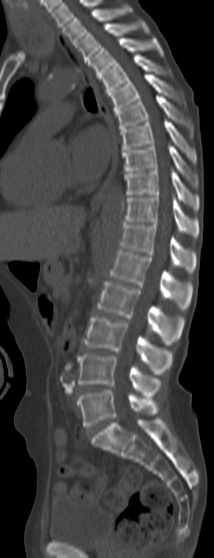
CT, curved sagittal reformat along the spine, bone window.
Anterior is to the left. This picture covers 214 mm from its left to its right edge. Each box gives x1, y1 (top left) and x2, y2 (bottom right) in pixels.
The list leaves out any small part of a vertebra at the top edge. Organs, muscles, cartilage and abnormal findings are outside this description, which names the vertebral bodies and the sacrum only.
C7: x1=46 y1=0 x2=54 y2=8 (cut by the top edge). T1 at x1=54 y1=7 x2=70 y2=24. T2 at x1=64 y1=22 x2=84 y2=39. T3: x1=78 y1=37 x2=97 y2=56. T4 at x1=91 y1=52 x2=112 y2=73. T5: x1=103 y1=67 x2=125 y2=88. T6: x1=111 y1=85 x2=138 y2=108. T7: x1=117 y1=105 x2=147 y2=125. T8 at x1=122 y1=126 x2=151 y2=146. T9 at x1=125 y1=150 x2=156 y2=170. The T10 vertebra is at x1=127 y1=172 x2=157 y2=194. T11 at x1=127 y1=198 x2=157 y2=221. T12: x1=122 y1=225 x2=154 y2=251. The L1 vertebra is at x1=111 y1=252 x2=149 y2=282. L2: x1=100 y1=283 x2=138 y2=315. L3 at x1=86 y1=318 x2=126 y2=350. L4: x1=80 y1=354 x2=115 y2=383. The L5 vertebra is at x1=79 y1=391 x2=113 y2=425. Sacrum and coccyx: x1=91 y1=420 x2=198 y2=539.